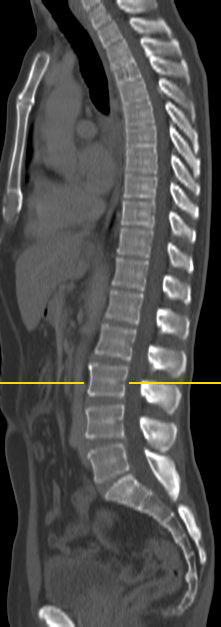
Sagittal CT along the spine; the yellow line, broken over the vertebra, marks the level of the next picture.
Level: L3.
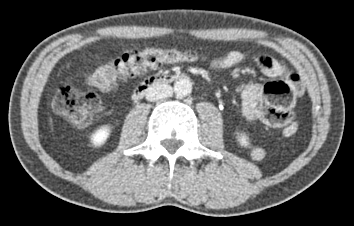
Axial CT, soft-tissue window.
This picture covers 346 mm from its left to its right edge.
Tissue areas on this L3 slice:
Visceral fat: 152 cm²
Skeletal muscle: 161 cm², mean density 43 HU
Subcutaneous fat: 87 cm²